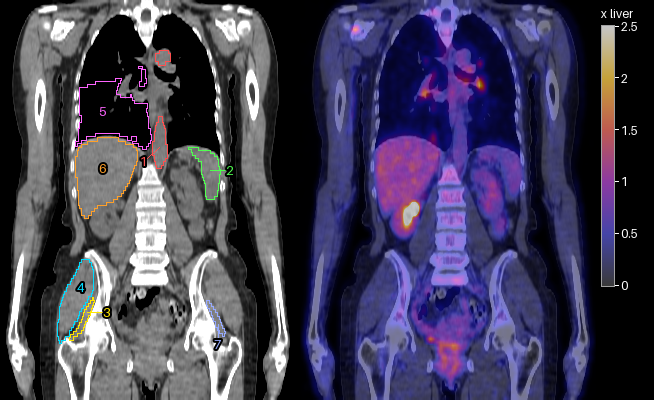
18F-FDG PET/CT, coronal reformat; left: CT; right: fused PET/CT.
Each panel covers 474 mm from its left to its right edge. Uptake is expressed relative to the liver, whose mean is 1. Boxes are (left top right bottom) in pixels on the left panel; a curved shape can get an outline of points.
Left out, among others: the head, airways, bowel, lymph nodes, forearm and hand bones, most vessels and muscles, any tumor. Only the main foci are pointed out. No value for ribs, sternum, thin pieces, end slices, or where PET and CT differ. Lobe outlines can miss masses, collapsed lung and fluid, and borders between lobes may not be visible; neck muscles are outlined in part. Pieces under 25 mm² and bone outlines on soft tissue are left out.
The plane lies in the middle of the trunk.
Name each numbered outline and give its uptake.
1: aorta, mean uptake 0.7 times the liver's
2: spleen, mean uptake 0.7 times the liver's
3: right gluteus minimus
4: right gluteus medius, mean uptake 0.3 times the liver's
5: right lower lobe, mean uptake 0.3 times the liver's
6: liver, mean uptake on this slice 1.1 times the whole liver's mean
7: left gluteus minimus
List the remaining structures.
Right adrenal gland: (133 162 137 174)
Left kidney: (171 169 202 218); mean uptake 0.9 times the liver's
Right kidney: (89 203 117 240); mean uptake 1.4 times the liver's
Left lower lobe: (166 84 218 152); mean uptake 0.3 times the liver's
Left upper lobe: (152 16 213 93); mean uptake 0.2 times the liver's
Right upper lobe: (79 16 143 86); mean uptake 0.3 times the liver's
Stomach: (178 147 191 158)
Left atrium: (144 91 156 102)
Pulmonary artery: (163 66 173 74)
Right deep back muscles: (131 0 136 2)
Left gluteus medius: (204 259 240 333); mean uptake 0.2 times the liver's
Left psoas: (164 191 189 261); mean uptake 0.2 times the liver's
Left iliopsoas: (188 259 195 271)
Right psoas: (109 191 135 261); mean uptake 0.2 times the liver's
Right iliopsoas: (103 259 109 268)
Left ilium and acetabulum: outline 208,250 211,250 212,253 217,253 217,255 203,269 200,293 209,312 209,318 213,322 214,330 211,333 209,330 202,330 201,333 191,336 188,349 185,349 185,337 193,315 189,284 193,269 203,253 207,253; mean uptake 0.5 times the liver's
Left inferior pubic (ischiopubic) ramus: (166 359 173 371)
Right ilium and acetabulum: (85 250 115 349); mean uptake 0.6 times the liver's
Right inferior pubic (ischiopubic) ramus: (127 359 132 371)
Sacrum: (132 272 167 283); mean uptake 0.9 times the liver's
Left clavicle: (224 6 230 11)
Left femur: (193 328 241 399); mean uptake 0.2 times the liver's
Right femur: (58 328 107 399); mean uptake 0.3 times the liver's
Left humerus: (246 72 258 121) and (237 22 250 36); mean uptake 0.2 times the liver's
Right humerus: (34 78 44 130) and (45 22 50 30); mean uptake 0.2 times the liver's
Left scapula: (216 19 239 40) and (238 9 250 15); mean uptake 0.3 times the liver's
Right scapula: (51 19 73 40) and (40 6 55 11); mean uptake 0.6 times the liver's
Vertebrae (parts of 10 levels): (141 0 152 5) and (133 3 158 11) and (128 9 142 24) and (149 9 164 24) and (138 25 153 40) and (144 41 150 46) and (138 169 159 183) and (136 191 165 208) and (137 212 165 227) and (136 231 165 249) and (130 253 168 271); mean uptake 0.7 times the liver's
Right ribs: (121 9 129 15) and (91 31 97 43) and (81 56 84 65) and (76 72 79 83) and (75 91 77 99) and (75 106 77 115) and (75 119 78 130) and (71 137 74 152) and (71 159 73 171) and (72 187 75 196)
Left ribs: (163 9 169 15) and (193 28 200 40) and (207 50 211 61) and (212 69 215 77) and (215 84 219 93) and (216 100 219 108) and (215 112 217 124) and (217 131 220 143) and (221 153 223 165) and (221 181 224 190)
On PET there is increased uptake at (103 203 118 224), in or next to the right kidney (peak above 2.5 times the liver's mean, the top of the scale).
A focus of increased uptake lies in the left lung field, in or next to the left upper lobe, at (177 81 183 90); peak uptake 2.2 times the liver's mean. There is a focus of increased uptake in the chest, right of the midline, next to the right lower lobe (peak uptake 1.7 times the liver's mean), at (122 91 127 96).